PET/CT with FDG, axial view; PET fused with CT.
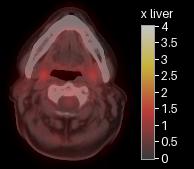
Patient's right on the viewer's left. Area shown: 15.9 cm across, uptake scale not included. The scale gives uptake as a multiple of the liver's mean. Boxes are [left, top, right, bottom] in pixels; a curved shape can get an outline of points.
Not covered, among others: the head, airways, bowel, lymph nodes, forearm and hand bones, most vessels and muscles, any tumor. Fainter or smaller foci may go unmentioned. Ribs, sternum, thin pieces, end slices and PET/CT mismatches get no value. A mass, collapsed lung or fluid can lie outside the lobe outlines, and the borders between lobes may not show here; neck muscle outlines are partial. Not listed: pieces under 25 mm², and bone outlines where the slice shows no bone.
Level of the upper cervical spine.
| Structure | Location |
|---|---|
| cervical vertebra | [48, 83, 88, 103] |